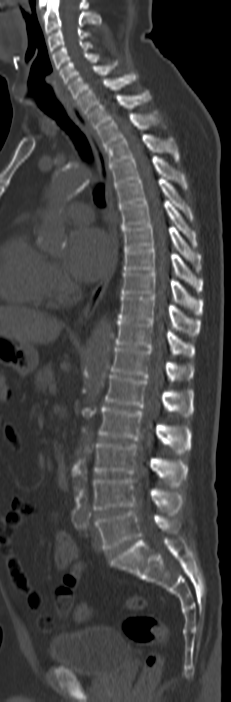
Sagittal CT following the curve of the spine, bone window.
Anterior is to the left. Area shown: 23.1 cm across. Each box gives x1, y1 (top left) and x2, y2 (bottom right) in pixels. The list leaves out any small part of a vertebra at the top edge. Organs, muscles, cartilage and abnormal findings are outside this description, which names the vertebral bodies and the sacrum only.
Vertebral levels from the top down:
C2: x1=44 y1=0 x2=60 y2=32 (only partly shown)
C3: x1=48 y1=33 x2=62 y2=47
C4: x1=54 y1=51 x2=68 y2=63
C5: x1=61 y1=66 x2=75 y2=79
C6: x1=70 y1=79 x2=84 y2=94
C7: x1=79 y1=93 x2=95 y2=110
T1: x1=90 y1=107 x2=107 y2=124
T2: x1=98 y1=124 x2=118 y2=143
T3: x1=108 y1=142 x2=130 y2=161
T4: x1=112 y1=162 x2=136 y2=182
T5: x1=117 y1=183 x2=143 y2=204
T6: x1=122 y1=204 x2=149 y2=224
T7: x1=125 y1=227 x2=152 y2=248
T8: x1=125 y1=251 x2=153 y2=269
T9: x1=123 y1=275 x2=155 y2=293
T10: x1=122 y1=297 x2=153 y2=318
T11: x1=117 y1=321 x2=152 y2=344
T12: x1=112 y1=348 x2=149 y2=374
L1: x1=106 y1=376 x2=144 y2=404
L2: x1=100 y1=408 x2=140 y2=437
L3: x1=96 y1=444 x2=134 y2=471
L4: x1=94 y1=480 x2=134 y2=509
L5: x1=97 y1=513 x2=140 y2=547
Sacrum and coccyx: x1=109 y1=537 x2=205 y2=677